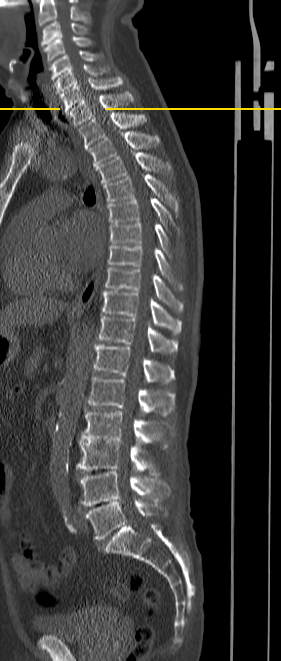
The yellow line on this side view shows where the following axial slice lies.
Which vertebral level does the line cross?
The line crosses the T1 vertebral body.
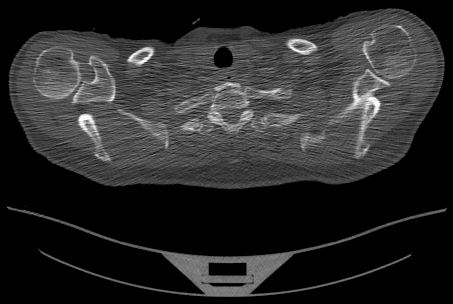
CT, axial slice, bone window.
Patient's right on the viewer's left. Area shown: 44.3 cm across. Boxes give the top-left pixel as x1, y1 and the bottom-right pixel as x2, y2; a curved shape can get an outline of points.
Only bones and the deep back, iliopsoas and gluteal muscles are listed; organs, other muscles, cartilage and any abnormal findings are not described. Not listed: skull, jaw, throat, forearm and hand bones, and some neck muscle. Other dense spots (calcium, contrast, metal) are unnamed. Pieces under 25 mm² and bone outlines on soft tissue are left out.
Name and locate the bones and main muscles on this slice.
[{"structure": "part of C7", "location": "x1=215 y1=82 x2=238 y2=90"}, {"structure": "T1", "location": "x1=207 y1=89 x2=250 y2=134"}, {"structure": "part of T2", "location": "x1=251 y1=117 x2=265 y2=132 and x1=197 y1=120 x2=210 y2=133 and x1=243 y1=110 x2=252 y2=114"}, {"structure": "left rib 1", "location": "x1=251 y1=88 x2=291 y2=100"}, {"structure": "left rib 2", "location": "x1=263 y1=113 x2=298 y2=126"}, {"structure": "right rib 1", "location": "x1=174 y1=94 x2=209 y2=112"}, {"structure": "right rib 2", "location": "x1=181 y1=118 x2=199 y2=130"}, {"structure": "left clavicle", "location": "x1=285 y1=39 x2=317 y2=55"}, {"structure": "right clavicle", "location": "x1=127 y1=46 x2=154 y2=67"}, {"structure": "left humerus", "location": "x1=360 y1=25 x2=415 y2=79"}, {"structure": "right humerus", "location": "x1=33 y1=47 x2=81 y2=99"}, {"structure": "left scapula", "location": "x1=344 y1=68 x2=391 y2=157 and x1=303 y1=136 x2=311 y2=144"}, {"structure": "right scapula", "location": "x1=71 y1=56 x2=114 y2=106 and x1=76 y1=112 x2=110 y2=161"}, {"structure": "left paraspinal muscles", "location": "x1=239 y1=127 x2=269 y2=157"}, {"structure": "right paraspinal muscles", "location": "x1=196 y1=128 x2=225 y2=157"}]